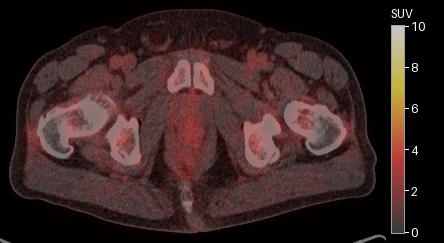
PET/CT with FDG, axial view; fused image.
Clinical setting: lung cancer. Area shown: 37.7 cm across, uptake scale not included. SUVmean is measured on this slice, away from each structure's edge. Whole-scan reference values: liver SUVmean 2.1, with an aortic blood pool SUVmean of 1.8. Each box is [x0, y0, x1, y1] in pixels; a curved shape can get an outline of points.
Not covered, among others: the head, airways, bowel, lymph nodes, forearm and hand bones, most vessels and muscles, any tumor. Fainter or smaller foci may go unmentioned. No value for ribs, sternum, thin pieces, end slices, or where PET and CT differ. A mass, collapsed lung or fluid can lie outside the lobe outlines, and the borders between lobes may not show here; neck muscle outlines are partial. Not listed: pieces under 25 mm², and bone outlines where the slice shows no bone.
Pelvis.
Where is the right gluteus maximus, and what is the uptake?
At [28, 156, 167, 217]; mean SUV 0.7.
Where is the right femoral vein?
At [122, 55, 135, 68].
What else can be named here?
Right ischium: [108, 118, 139, 165]; mean SUV 1.4
Left body of the pubic bone: [194, 61, 213, 94]; mean SUV 1.5
Right femoral artery: [111, 56, 121, 68]
Left ischium: [243, 119, 278, 166]; mean SUV 1.5
Right body of the pubic bone: [168, 59, 190, 92]; mean SUV 1.4
Left iliopsoas muscle: [271, 69, 305, 94]; mean SUV 1.0
Right femur: [37, 94, 112, 157]; mean SUV 0.8
Left gluteus maximus: [211, 152, 359, 214]; mean SUV 0.7
Left femur: [284, 101, 345, 154]; mean SUV 0.9
Coccyx or lowest sacrum: [183, 184, 191, 211]
Right iliopsoas muscle: [74, 66, 111, 89]; mean SUV 1.2